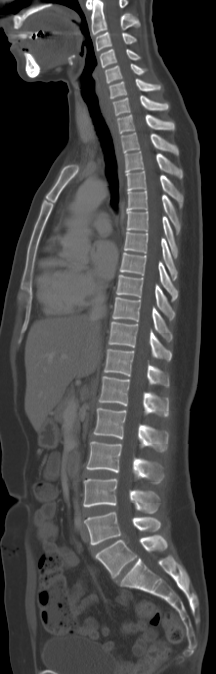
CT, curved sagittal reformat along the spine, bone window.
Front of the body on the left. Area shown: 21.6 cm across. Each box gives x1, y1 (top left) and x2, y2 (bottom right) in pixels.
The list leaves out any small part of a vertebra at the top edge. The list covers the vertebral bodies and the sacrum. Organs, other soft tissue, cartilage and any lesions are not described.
C2 at x1=91 y1=0 x2=107 y2=33 (only partly shown). C3: x1=96 y1=34 x2=109 y2=47. The C4 vertebra is at x1=101 y1=52 x2=114 y2=64. C5: x1=106 y1=67 x2=119 y2=80. C6 at x1=110 y1=84 x2=124 y2=96. C7 at x1=114 y1=100 x2=129 y2=113. T1 at x1=117 y1=117 x2=133 y2=131. The T2 vertebra is at x1=121 y1=135 x2=138 y2=150. T3: x1=125 y1=153 x2=142 y2=170. T4: x1=127 y1=172 x2=146 y2=188. The T5 vertebra is at x1=128 y1=192 x2=147 y2=209. The T6 vertebra is at x1=127 y1=213 x2=147 y2=230. The T7 vertebra is at x1=125 y1=233 x2=147 y2=251. The T8 vertebra is at x1=120 y1=254 x2=145 y2=272. T9 at x1=117 y1=276 x2=143 y2=295. T10: x1=113 y1=299 x2=139 y2=319. T11 at x1=110 y1=323 x2=136 y2=346. T12 at x1=106 y1=350 x2=133 y2=374. L1 at x1=101 y1=378 x2=129 y2=403. L2 at x1=95 y1=408 x2=124 y2=437. L3: x1=88 y1=443 x2=119 y2=470. L4 at x1=85 y1=479 x2=115 y2=505. L5: x1=86 y1=513 x2=119 y2=542. Sacrum and coccyx: x1=95 y1=534 x2=198 y2=655.